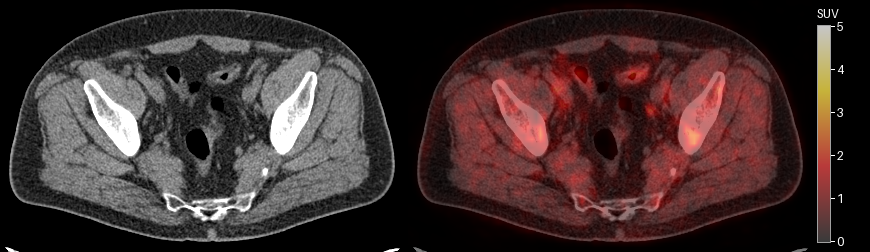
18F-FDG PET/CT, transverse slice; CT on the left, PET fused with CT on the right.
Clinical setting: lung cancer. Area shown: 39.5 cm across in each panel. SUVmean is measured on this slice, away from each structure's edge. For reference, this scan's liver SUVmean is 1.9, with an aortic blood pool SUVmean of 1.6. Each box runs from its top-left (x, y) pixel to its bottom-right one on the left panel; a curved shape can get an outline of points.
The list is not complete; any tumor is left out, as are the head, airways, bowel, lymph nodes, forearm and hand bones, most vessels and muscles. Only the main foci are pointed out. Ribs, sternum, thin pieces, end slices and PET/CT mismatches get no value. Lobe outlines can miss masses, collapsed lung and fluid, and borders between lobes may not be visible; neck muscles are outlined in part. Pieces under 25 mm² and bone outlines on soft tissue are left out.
Pelvis.
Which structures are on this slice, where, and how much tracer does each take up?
Left iliac artery: (253, 71) to (261, 87). Right external iliac artery: (135, 70) to (147, 84). Left external iliac vein: (242, 82) to (257, 103). Right iliac vein: (145, 79) to (164, 103). Left gluteus maximus, (251, 154) to (364, 218), SUVmean 0.7. The right gluteus maximus is at (42, 154) to (167, 221), SUVmean 0.7. The left gluteus medius is at (290, 76) to (358, 167), SUVmean 0.9. Right gluteus medius, (41, 91) to (93, 163), SUVmean 0.9. Left gluteus minimus outline (325, 73) (335, 74) (337, 78) (326, 110) (311, 138) (301, 141) (302, 131) (315, 107) (319, 81): SUVmean 0.9. Right gluteus minimus outline (73, 82) (80, 87) (90, 117) (117, 148) (115, 152) (96, 143) (76, 117) (65, 90): SUVmean 0.9. Left iliopsoas (259, 50) to (317, 107): SUVmean 0.9. Right iliopsoas (81, 64) to (143, 112): SUVmean 0.9. Left ilium (271, 72) to (316, 154): SUVmean 1.6. The right ilium is at (83, 80) to (139, 155), SUVmean 1.4. The sacrum is at (163, 192) to (254, 220), SUVmean 0.8.